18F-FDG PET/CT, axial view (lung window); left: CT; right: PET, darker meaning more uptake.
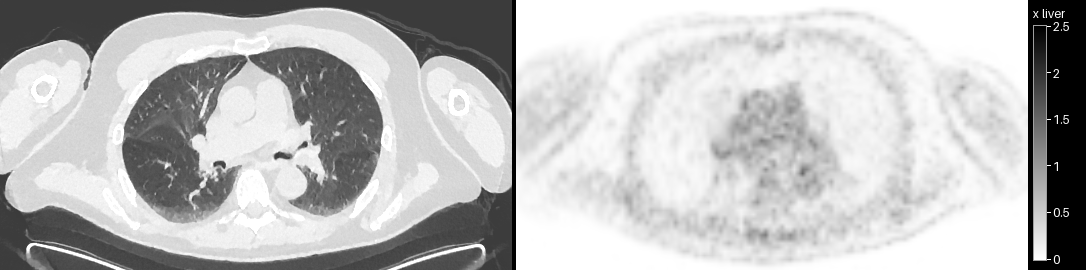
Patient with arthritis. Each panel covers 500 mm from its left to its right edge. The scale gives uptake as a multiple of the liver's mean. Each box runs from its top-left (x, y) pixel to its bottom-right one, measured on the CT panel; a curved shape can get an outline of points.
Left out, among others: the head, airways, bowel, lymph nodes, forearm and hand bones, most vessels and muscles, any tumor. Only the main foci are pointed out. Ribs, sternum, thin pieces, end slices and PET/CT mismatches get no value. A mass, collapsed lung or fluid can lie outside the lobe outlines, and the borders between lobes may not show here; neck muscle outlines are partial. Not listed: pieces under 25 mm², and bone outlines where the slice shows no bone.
The slice passes through the chest.
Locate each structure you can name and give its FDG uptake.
| Structure | Location | Uptake |
|---|---|---|
| lower lobe of the left lung | (290, 144) to (381, 217) | about 0.2 x liver |
| lower lobe of the right lung | (121, 136) to (240, 223) | about 0.2 x liver |
| middle lobe of the right lung | (135, 121) to (194, 152) | - |
| upper lobe of the left lung | (249, 46) to (383, 157) | about 0.1 x liver |
| upper lobe of the right lung | (124, 54) to (246, 142) | about 0.2 x liver |
| aorta | (219, 86) to (254, 120) and (276, 166) to (306, 197) | about 0.7 x liver |
| pulmonary artery | (203, 78) to (285, 158) and (309, 150) to (317, 164) | about 0.8 x liver |
| left paraspinal muscles | (260, 221) to (305, 243) | about 0.6 x liver |
| right paraspinal muscles | (211, 225) to (251, 244) | about 0.7 x liver |
| left humerus | (448, 89) to (470, 116) | about 0.2 x liver |
| right humerus | (30, 74) to (56, 100) | about 0.3 x liver |
| left scapula | (371, 196) to (401, 228) | - |
| right scapula | outline (104, 189) (111, 192) (115, 202) (125, 212) (127, 218) (139, 222) (137, 228) (133, 229) (122, 215) (116, 214) (110, 208) (104, 197) | - |
| sternum | (233, 36) to (269, 54) | - |
| vertebra | (236, 172) to (269, 208) and (235, 215) to (274, 234) | about 0.6 x liver |
| right ribs | (129, 79) to (148, 101) and (114, 124) to (122, 143) and (118, 168) to (134, 204) and (215, 209) to (236, 223) | - |
| left ribs | (360, 70) to (380, 97) and (381, 125) to (391, 147) and outline (375, 179) (379, 179) (379, 183) (373, 197) (356, 215) (352, 215) (363, 191) and (272, 206) to (307, 223) | - |